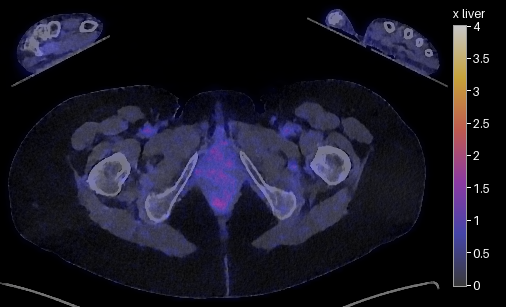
PET/CT with FDG, transverse slice; fused image.
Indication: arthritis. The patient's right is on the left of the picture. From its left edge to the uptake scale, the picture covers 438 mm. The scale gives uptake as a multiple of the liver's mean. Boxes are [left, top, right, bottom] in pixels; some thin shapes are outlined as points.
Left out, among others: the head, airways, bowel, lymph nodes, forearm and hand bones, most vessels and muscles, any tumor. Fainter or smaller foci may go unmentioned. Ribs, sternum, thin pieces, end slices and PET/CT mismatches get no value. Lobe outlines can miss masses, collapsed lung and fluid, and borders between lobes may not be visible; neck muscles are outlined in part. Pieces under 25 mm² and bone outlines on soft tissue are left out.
Pelvis.
[{"structure": "left gluteus maximus", "location": "outline 341,190 348,190 351,197 339,219 302,242 269,248 259,246 259,238 269,230 299,218", "uptake": "about 0.2 x liver"}, {"structure": "right gluteus maximus", "location": "outline 84,195 92,195 136,220 169,227 188,241 191,249 182,254 169,253 112,233 90,217 82,203", "uptake": "about 0.2 x liver"}, {"structure": "left iliopsoas muscle", "location": "[300, 133, 320, 151]", "uptake": "about 0.3 x liver"}, {"structure": "right iliopsoas muscle", "location": "[116, 138, 137, 156]", "uptake": "about 0.3 x liver"}, {"structure": "left ischiopubic ramus and ischium", "location": "outline 240,151 249,157 268,185 295,195 296,205 290,216 279,219 274,214 243,165", "uptake": "about 0.4 x liver"}, {"structure": "right ischiopubic ramus and ischium", "location": "outline 194,154 195,164 169,213 163,221 154,222 145,211 145,200 150,194 160,194 172,188", "uptake": "about 0.3 x liver"}, {"structure": "left femur", "location": "[310, 145, 350, 184]", "uptake": "about 0.3 x liver"}, {"structure": "right femur", "location": "[88, 152, 130, 196]", "uptake": "about 0.2 x liver"}]